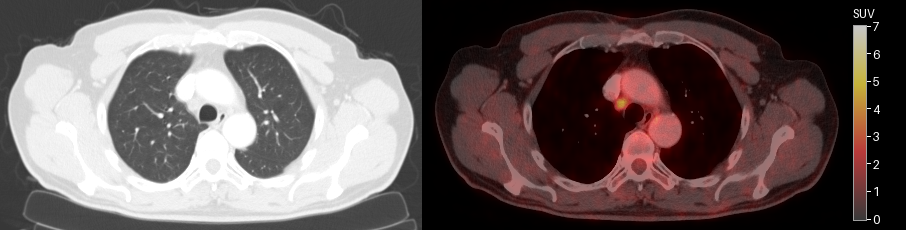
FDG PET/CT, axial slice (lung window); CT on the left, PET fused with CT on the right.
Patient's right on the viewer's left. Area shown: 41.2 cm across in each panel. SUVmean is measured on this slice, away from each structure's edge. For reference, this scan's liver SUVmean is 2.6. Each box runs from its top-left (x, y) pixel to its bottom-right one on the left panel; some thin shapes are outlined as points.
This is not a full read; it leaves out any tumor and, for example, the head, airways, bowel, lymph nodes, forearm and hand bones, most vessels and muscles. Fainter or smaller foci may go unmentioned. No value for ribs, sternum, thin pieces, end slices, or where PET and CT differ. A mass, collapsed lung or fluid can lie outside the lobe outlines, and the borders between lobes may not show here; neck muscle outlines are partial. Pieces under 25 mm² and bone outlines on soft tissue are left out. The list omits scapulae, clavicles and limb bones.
Thoracic level.
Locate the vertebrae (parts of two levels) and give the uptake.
At (197, 131) to (226, 154) and outline (224, 152) (225, 165) (242, 178) (245, 188) (238, 188) (225, 177) (213, 180) (203, 177) (189, 190) (183, 190) (187, 178) (198, 170) (198, 155); mean SUV 1.4.
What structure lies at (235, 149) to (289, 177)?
Lower lobe of the left lung, mean SUV 0.6, well below the liver.
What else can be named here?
Right paraspinal muscles: (184, 181) to (209, 200); mean SUV 1.1
Left paraspinal muscles: (218, 183) to (246, 200); mean SUV 0.8
Right ribs: (127, 39) to (156, 61) and (98, 105) to (105, 131) and (106, 151) to (120, 170) and outline (192, 157) (197, 166) (180, 187) (147, 191) (130, 182) (131, 177) (150, 183) (169, 183) (188, 168)
Upper lobe of the left lung: (224, 44) to (314, 162); mean SUV 0.4, well below the liver
Upper lobe of the right lung: (107, 51) to (206, 182); mean SUV 0.4, well below the liver
Sternum: (191, 32) to (226, 46)
Left ribs: (255, 34) to (294, 63) and (315, 110) to (322, 134) and (301, 151) to (314, 169) and (228, 153) to (257, 183) and (260, 177) to (292, 187)
Aorta: (197, 69) to (236, 105) and (223, 114) to (254, 146); mean SUV 1.8, below the liver
Focal uptake in the chest, right of the midline, next to the upper lobe of the right lung, at (192, 100) to (199, 107): SUV up to 4.5 here.